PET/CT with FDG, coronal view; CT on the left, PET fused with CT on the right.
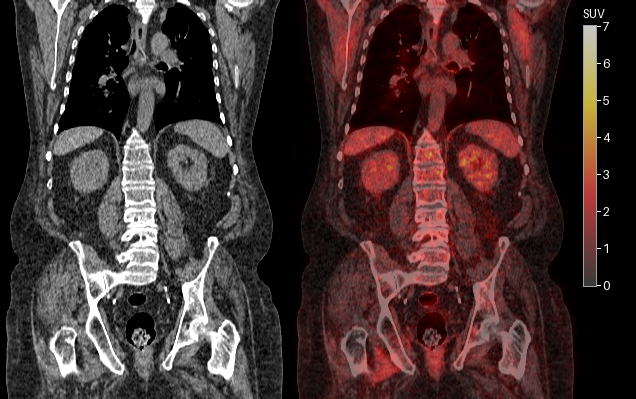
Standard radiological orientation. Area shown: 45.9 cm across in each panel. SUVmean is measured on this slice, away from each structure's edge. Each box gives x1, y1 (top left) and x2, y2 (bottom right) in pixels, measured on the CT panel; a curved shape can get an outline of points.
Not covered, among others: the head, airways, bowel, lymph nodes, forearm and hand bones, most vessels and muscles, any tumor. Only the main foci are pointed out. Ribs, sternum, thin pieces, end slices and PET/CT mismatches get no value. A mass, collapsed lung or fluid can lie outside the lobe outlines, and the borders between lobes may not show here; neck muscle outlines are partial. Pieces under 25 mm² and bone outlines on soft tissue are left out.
The plane lies in the back part of the trunk.
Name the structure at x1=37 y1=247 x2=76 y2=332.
Right gluteus medius, mean SUV 0.7.
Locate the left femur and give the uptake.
At x1=193 y1=318 x2=238 y2=379; mean SUV 0.7.
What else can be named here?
Left iliopsoas muscle: x1=179 y1=255 x2=205 y2=280; mean SUV 0.8
Right kidney: x1=70 y1=150 x2=109 y2=192; mean SUV 2.1
Right pelvic bone: outline 72,240 78,240 81,245 89,271 102,273 106,291 97,300 95,306 107,333 112,351 117,359 123,363 123,372 121,374 115,374 101,361 96,347 85,332 89,305 77,257 68,244; mean SUV 1.1
Left ribs: x1=178 y1=0 x2=188 y2=5 and x1=197 y1=13 x2=204 y2=20 and x1=209 y1=30 x2=213 y2=35 and x1=211 y1=45 x2=215 y2=51 and x1=213 y1=60 x2=217 y2=68 and x1=214 y1=77 x2=217 y2=85 and x1=216 y1=94 x2=219 y2=102 and x1=220 y1=112 x2=224 y2=123 and x1=227 y1=135 x2=231 y2=145 and x1=233 y1=165 x2=237 y2=173
Left humerus: x1=227 y1=0 x2=252 y2=6; mean SUV 0.7
Pulmonary artery: x1=160 y1=51 x2=176 y2=63; mean SUV 1.6
Right gluteus minimus: x1=75 y1=315 x2=79 y2=321
Upper lobe of the left lung: x1=162 y1=4 x2=210 y2=81; mean SUV 0.5
Sacrum: x1=102 y1=270 x2=156 y2=289; mean SUV 1.2
Lower lobe of the left lung: x1=154 y1=73 x2=220 y2=130; mean SUV 0.5
Spleen: x1=174 y1=120 x2=228 y2=156; mean SUV 2.0
Right femur: x1=50 y1=326 x2=77 y2=377; mean SUV 0.5
Right iliacus muscle: x1=85 y1=247 x2=98 y2=265
Left gluteus minimus: x1=204 y1=273 x2=219 y2=316; mean SUV 0.9
Aorta: x1=136 y1=90 x2=154 y2=132 and x1=151 y1=34 x2=168 y2=55; mean SUV 1.4
Lower lobe of the right lung: x1=58 y1=60 x2=128 y2=138; mean SUV 0.5
Left gluteus medius: x1=214 y1=247 x2=243 y2=316; mean SUV 0.6
Left kidney: x1=167 y1=144 x2=206 y2=190; mean SUV 2.4
Liver: x1=53 y1=126 x2=102 y2=154; mean SUV 2.1
Vertebrae (parts of 9 levels): x1=136 y1=0 x2=154 y2=6 and x1=140 y1=9 x2=151 y2=21 and x1=126 y1=131 x2=143 y2=141 and x1=122 y1=144 x2=151 y2=162 and x1=121 y1=165 x2=154 y2=184 and x1=122 y1=187 x2=154 y2=205 and x1=124 y1=208 x2=156 y2=226 and x1=122 y1=229 x2=156 y2=246 and x1=117 y1=249 x2=158 y2=269; mean SUV 2.1
Right ribs: x1=105 y1=0 x2=109 y2=3 and x1=89 y1=11 x2=96 y2=18 and x1=77 y1=26 x2=82 y2=35 and x1=72 y1=39 x2=76 y2=48 and x1=69 y1=56 x2=73 y2=65 and x1=66 y1=71 x2=70 y2=81 and x1=63 y1=88 x2=68 y2=96 and x1=60 y1=105 x2=64 y2=113 and x1=54 y1=124 x2=57 y2=134 and x1=46 y1=152 x2=50 y2=160 and x1=47 y1=180 x2=50 y2=188
Left scapula: x1=235 y1=66 x2=237 y2=83 and x1=225 y1=2 x2=232 y2=10
Right scapula: outline 49,0 70,0 65,4 59,17 53,89 51,87 51,77 54,70 54,41 57,15; mean SUV 1.3
Left psoas muscle: x1=157 y1=178 x2=182 y2=254; mean SUV 0.9
Left iliac bone, acetabulum and ischium: outline 210,236 215,236 218,244 217,250 206,268 203,279 203,304 207,319 201,329 198,330 195,342 179,347 171,360 170,368 165,370 162,366 163,358 173,347 183,307 185,306 183,283 190,281 204,267 208,258 207,242; mean SUV 1.1
Right psoas muscle: x1=99 y1=176 x2=120 y2=233; mean SUV 0.9
Upper lobe of the right lung: x1=74 y1=6 x2=129 y2=68; mean SUV 0.5